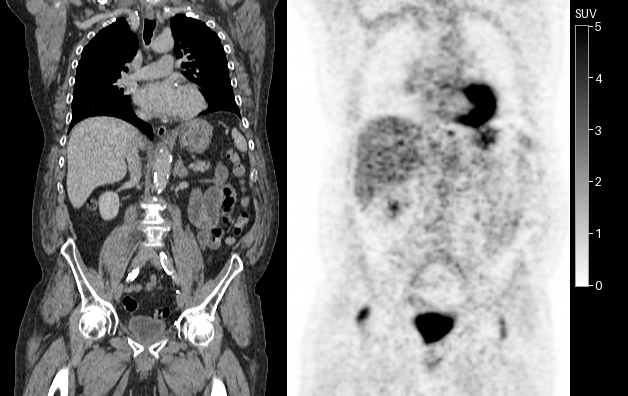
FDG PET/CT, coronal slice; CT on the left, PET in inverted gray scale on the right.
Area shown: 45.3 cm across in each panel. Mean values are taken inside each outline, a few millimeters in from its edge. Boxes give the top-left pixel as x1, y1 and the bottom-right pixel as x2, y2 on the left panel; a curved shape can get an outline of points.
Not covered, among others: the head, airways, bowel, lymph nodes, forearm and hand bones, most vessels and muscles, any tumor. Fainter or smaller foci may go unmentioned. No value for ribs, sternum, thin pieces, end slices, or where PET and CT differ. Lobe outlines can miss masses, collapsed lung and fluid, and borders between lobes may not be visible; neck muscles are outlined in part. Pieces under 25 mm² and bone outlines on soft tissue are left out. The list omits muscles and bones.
The plane lies in the middle of the trunk.
Left adrenal gland: x1=174 y1=158 x2=186 y2=177. Urinary bladder, x1=128 y1=315 x2=164 y2=341, peak above SUV 5, the top of the scale. The right kidney is at x1=98 y1=191 x2=118 y2=219, SUVmean 2.4. The liver is at x1=66 y1=116 x2=136 y2=207, SUVmean 2.5. The left lower lobe is at x1=206 y1=77 x2=239 y2=115, SUVmean 0.6. The right lower lobe is at x1=68 y1=94 x2=151 y2=138, SUVmean 0.5. Right middle lobe, x1=73 y1=79 x2=127 y2=98, SUVmean 0.7. Left upper lobe x1=171 y1=15 x2=228 y2=97: SUVmean 0.6. The right upper lobe is at x1=75 y1=19 x2=137 y2=82, SUVmean 0.5. Pancreas, x1=192 y1=160 x2=209 y2=172, SUVmean 2.1. Spleen, x1=232 y1=129 x2=245 y2=151, SUVmean 1.9. Stomach, x1=178 y1=120 x2=211 y2=151, SUVmean 3.3; in or next to it: peak above SUV 5, the top of the scale. The myocardium is at x1=174 y1=83 x2=205 y2=119, above SUV 5, the top of the scale. Left atrium x1=135 y1=81 x2=177 y2=115: SUVmean 2.3. The right atrium is at x1=138 y1=111 x2=144 y2=115. Left ventricle, x1=173 y1=90 x2=193 y2=115, SUVmean 4.1. Aorta x1=154 y1=148 x2=170 y2=189 and x1=152 y1=36 x2=173 y2=52: SUVmean 2.2. The left iliac artery is at outline 160,251 163,251 170,257 170,262 177,276 177,284 173,281 171,274 167,273 162,266 159,256, SUVmean 1.9. Right iliac artery at x1=126 y1=268 x2=137 y2=281. The left iliac vein is at x1=146 y1=250 x2=160 y2=267 and x1=176 y1=293 x2=183 y2=307, SUVmean 1.6. The right common iliac vein is at x1=131 y1=250 x2=145 y2=267, SUVmean 1.8. The right iliac vein is at x1=114 y1=283 x2=122 y2=299, SUVmean 1.2. The inferior vena cava is at x1=126 y1=133 x2=142 y2=183 and x1=137 y1=113 x2=149 y2=119. Portal and splenic vein: x1=188 y1=163 x2=194 y2=166. The pulmonary artery is at x1=128 y1=56 x2=172 y2=80, SUVmean 1.8.
On PET there is increased uptake at x1=105 y1=205 x2=109 y2=209, in or next to the right kidney (peak SUV 4.9 in this picture).
There is increased uptake at x1=71 y1=310 x2=79 y2=318 (peak above SUV 5, the top of the scale).